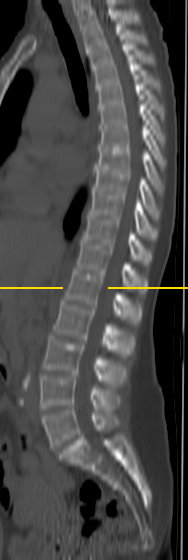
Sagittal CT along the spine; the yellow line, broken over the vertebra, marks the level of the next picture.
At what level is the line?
Level: L1.
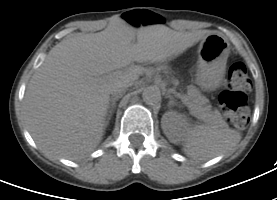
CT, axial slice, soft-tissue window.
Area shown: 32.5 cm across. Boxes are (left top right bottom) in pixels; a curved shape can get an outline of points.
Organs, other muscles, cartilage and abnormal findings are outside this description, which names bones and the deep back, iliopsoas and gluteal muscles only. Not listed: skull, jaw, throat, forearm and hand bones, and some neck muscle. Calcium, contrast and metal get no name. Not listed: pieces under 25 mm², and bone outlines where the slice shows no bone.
| Structure | Location |
|---|---|
| part of T12 | (124 148 148 172) |
| L1 vertebra | (109 105 158 155) |
| left 9th rib | (251 66 257 77) |
| left 10th rib | (253 107 258 122) |
| left 11th rib | (203 156 221 166) |
| left 12th rib | (171 154 184 160) |
| right 8th rib | (34 54 42 67) |
| right 9th rib | (19 84 23 98) |
| right 10th rib | (24 131 34 146) |
| right 11th rib | (60 159 76 166) |
| right 12th rib | (92 150 103 157) |
| left deep back muscles | (142 153 192 181) |
| right deep back muscles | (80 154 130 180) |